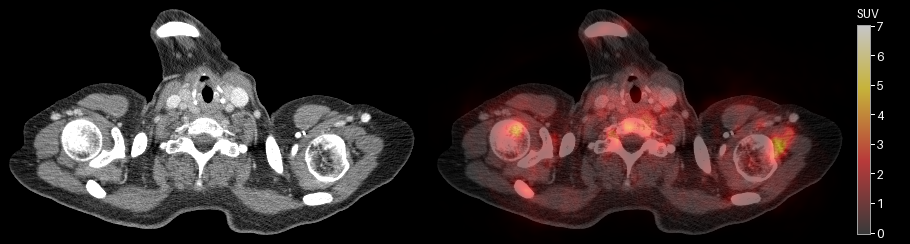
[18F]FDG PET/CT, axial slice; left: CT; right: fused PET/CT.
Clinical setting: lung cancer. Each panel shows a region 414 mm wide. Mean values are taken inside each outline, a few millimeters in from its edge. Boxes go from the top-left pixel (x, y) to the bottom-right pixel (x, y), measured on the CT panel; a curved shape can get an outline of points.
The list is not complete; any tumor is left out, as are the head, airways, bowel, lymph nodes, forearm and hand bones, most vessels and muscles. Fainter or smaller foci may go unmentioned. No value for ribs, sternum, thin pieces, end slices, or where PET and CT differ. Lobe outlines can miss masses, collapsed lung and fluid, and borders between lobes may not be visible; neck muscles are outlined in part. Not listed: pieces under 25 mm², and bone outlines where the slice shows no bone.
Level of the thoracic inlet.
On this slice:
- Left thyroid lobe: (224, 86) to (232, 100)
- Right thyroid lobe: (179, 89) to (198, 113)
- Left deep back muscles: (208, 157) to (231, 184); SUVmean about 0.7
- Right deep back muscles: (168, 155) to (193, 184); SUVmean about 0.6
- Left clavicle: (266, 135) to (283, 173); SUVmean about 0.7
- Right clavicle: (131, 132) to (146, 156)
- Left humerus: (305, 134) to (348, 181); SUVmean about 1.3
- Right humerus: (62, 119) to (102, 162); SUVmean about 2.0
- Left scapula: (304, 192) to (331, 205) and (291, 144) to (297, 156)
- Right scapula: (85, 129) to (125, 167) and (86, 180) to (104, 198); SUVmean about 1.5
- Vertebrae (parts of two levels): (186, 119) to (223, 135) and (175, 126) to (182, 132) and outline (180, 137) (191, 140) (192, 147) (198, 153) (206, 154) (212, 151) (200, 170) (191, 147) (179, 152) (166, 152) (167, 142) and (215, 140) to (238, 156); SUVmean about 2.5
- Right rib: (160, 142) to (165, 148)
- Left rib: (238, 145) to (247, 151)
Focal uptake in the left arm or shoulder, at (347, 140) to (354, 150): peak SUV 4.9 in this picture.